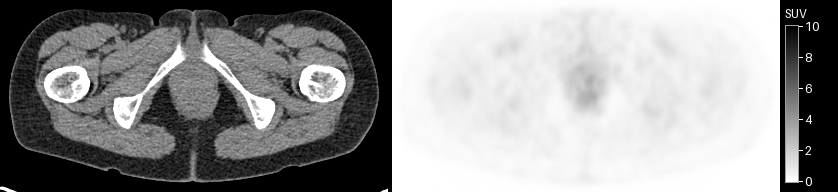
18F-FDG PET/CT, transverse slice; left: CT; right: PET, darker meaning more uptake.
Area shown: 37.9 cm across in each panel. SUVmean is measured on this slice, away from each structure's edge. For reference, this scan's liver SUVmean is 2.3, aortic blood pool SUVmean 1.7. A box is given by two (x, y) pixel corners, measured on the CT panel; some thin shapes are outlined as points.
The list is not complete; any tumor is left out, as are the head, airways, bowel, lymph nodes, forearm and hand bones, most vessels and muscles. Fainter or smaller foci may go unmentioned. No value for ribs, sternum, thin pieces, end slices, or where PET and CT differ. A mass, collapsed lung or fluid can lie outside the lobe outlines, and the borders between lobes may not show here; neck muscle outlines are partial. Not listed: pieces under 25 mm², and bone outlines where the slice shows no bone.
Pelvis.
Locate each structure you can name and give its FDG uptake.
[{"structure": "left gluteus maximus", "location": "(218, 108)-(337, 157)", "uptake": "SUVmean 0.5"}, {"structure": "right gluteus maximus", "location": "(50, 106)-(173, 156)", "uptake": "SUVmean 0.5"}, {"structure": "left iliopsoas", "location": "(292, 60)-(300, 67)"}, {"structure": "right iliopsoas", "location": "(86, 60)-(94, 68)"}, {"structure": "left ischium and pubic bone", "location": "outline (203, 45) (225, 63) (247, 92) (273, 101) (273, 114) (265, 127) (255, 125) (246, 100) (201, 57) (198, 51)", "uptake": "SUVmean 1.1"}, {"structure": "right ischium and pubic bone", "location": "outline (178, 45) (183, 51) (183, 59) (142, 95) (130, 127) (120, 125) (114, 113) (115, 98) (140, 94)", "uptake": "SUVmean 0.9"}, {"structure": "left femur", "location": "(299, 64)-(345, 102)", "uptake": "SUVmean 0.8"}, {"structure": "right femur", "location": "(44, 65)-(89, 102)", "uptake": "SUVmean 0.9"}]